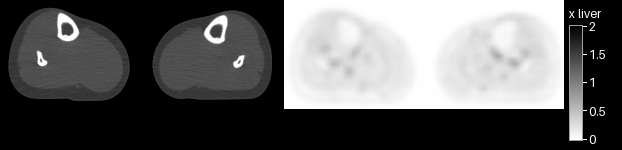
FDG PET/CT, transverse slice (bone window); left: CT; right: PET, darker meaning more uptake.
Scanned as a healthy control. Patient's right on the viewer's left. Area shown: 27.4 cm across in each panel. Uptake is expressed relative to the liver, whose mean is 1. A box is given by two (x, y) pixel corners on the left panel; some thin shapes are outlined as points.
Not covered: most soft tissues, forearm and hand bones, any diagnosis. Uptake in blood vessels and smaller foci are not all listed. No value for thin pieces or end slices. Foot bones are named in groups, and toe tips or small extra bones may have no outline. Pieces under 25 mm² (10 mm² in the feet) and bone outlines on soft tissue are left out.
The slice passes through the lower legs.
Anatomy and uptake:
Left fibula: (233, 54)-(244, 68)
Right fibula: (36, 50)-(47, 66)
Left tibia: (203, 14)-(228, 44); about 0.1 x liver
Right tibia: (56, 12)-(79, 42); about 0.1 x liver